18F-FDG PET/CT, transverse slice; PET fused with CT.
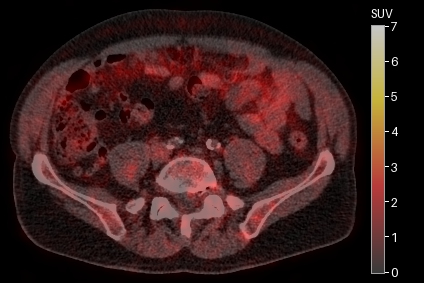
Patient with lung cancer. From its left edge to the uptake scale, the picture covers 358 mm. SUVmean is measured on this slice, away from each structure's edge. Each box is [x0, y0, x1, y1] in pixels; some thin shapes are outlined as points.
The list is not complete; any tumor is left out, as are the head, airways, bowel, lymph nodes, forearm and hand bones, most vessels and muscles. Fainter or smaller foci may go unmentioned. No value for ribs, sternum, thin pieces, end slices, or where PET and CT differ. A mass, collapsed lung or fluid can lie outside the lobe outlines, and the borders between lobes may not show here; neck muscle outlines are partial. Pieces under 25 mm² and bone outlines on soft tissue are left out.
Lower abdomen, at the iliac crests.
| Structure | Location | Uptake |
|---|---|---|
| left iliac artery | [206, 139, 220, 150] | - |
| right iliac artery | [166, 137, 182, 149] | - |
| left iliac vein | [190, 147, 205, 156] | - |
| right common iliac vein | [150, 143, 168, 162] | mean SUV 1.6 |
| left paraspinal muscles | [195, 222, 240, 256] | mean SUV 0.8 |
| right paraspinal muscles | [129, 219, 180, 255] | mean SUV 0.8 |
| left gluteus medius | outline 321,177 325,177 328,184 319,198 276,223 266,224 270,214 283,202 | mean SUV 0.7 |
| right gluteus medius | outline 52,191 57,191 92,211 99,219 100,227 96,229 64,209 53,198 | mean SUV 0.5 |
| left psoas muscle | [223, 139, 263, 184] | mean SUV 1.0 |
| left iliacus muscle | [258, 176, 299, 196] | - |
| right psoas muscle | [110, 142, 148, 184] | mean SUV 1.0 |
| right iliacus muscle | [72, 185, 109, 198] | - |
| left iliac bone | outline 324,148 328,148 333,156 333,170 281,201 263,220 256,235 247,239 240,224 253,204 302,182 314,170 | mean SUV 1.4 |
| right iliac bone | outline 36,151 45,153 51,169 67,187 116,205 117,215 125,228 122,239 112,238 100,217 85,204 36,178 32,169 | mean SUV 1.2 |
| sacrum | [126, 197, 145, 213] and [226, 196, 243, 209] and [152, 197, 166, 207] and [215, 196, 222, 203] | - |
| vertebra | [157, 157, 214, 192] and [197, 204, 219, 218] and [157, 207, 176, 218] and [181, 216, 191, 233] | mean SUV 1.4 |